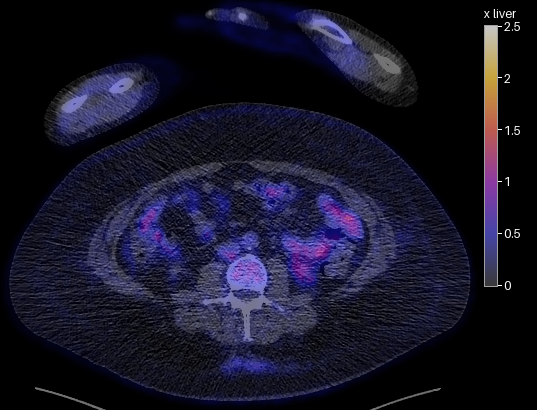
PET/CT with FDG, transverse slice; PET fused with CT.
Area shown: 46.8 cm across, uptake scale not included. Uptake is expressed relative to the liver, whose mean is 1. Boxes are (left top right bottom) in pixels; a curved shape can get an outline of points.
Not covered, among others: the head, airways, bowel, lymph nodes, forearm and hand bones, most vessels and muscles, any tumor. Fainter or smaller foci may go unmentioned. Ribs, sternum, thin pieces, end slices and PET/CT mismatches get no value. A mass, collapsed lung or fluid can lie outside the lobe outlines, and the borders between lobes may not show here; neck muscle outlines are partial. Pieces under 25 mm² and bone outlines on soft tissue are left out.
The slice passes through the abdomen.
Left kidney: (298 262 313 278). Right kidney at (168 262 182 278). Aorta, (241 232 259 249), mean uptake 0.5 times the liver's. The inferior vena cava is at (217 241 239 257), mean uptake 0.5 times the liver's. The left deep back muscles are at (253 307 312 343), mean uptake 0.1 times the liver's. Right deep back muscles (179 307 242 341): mean uptake 0.1 times the liver's. Left psoas (266 259 287 295): mean uptake 0.2 times the liver's. Right psoas (197 262 222 293): mean uptake 0.2 times the liver's. Vertebra (226 254 266 290) and outline 228,296 233,296 243,304 260,297 269,300 269,303 263,302 258,308 253,307 250,310 249,340 245,339 244,316 239,307 233,307 229,300 204,303 206,300: mean uptake 0.6 times the liver's.